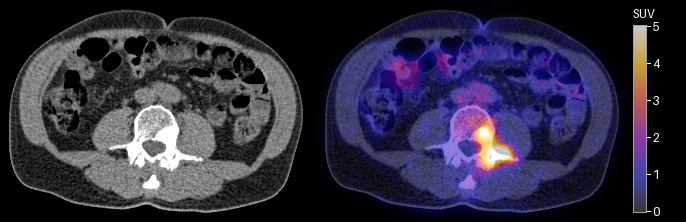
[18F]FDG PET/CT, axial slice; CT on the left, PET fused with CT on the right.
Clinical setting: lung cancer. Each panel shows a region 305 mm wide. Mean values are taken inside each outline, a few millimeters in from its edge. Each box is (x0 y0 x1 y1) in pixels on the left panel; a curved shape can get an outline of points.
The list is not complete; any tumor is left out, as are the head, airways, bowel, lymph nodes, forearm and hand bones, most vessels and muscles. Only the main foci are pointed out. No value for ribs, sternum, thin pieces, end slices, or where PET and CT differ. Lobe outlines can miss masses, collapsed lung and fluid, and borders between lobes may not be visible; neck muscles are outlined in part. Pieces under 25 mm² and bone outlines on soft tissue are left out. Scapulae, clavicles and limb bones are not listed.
Abdomen.
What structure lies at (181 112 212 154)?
Left psoas muscle, mean SUV 0.7.
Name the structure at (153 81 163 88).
Right iliac artery.
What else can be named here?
IVC: (135 88 156 104); mean SUV 1.5
Right psoas muscle: (95 108 129 147); mean SUV 0.7
Vertebrae (parts of two levels): outline 148,107 169,111 178,130 173,147 185,156 201,159 179,159 178,164 171,167 166,156 150,161 138,153 130,162 126,149 110,149 133,141 136,116 and (136 156 143 165) and (159 159 167 165) and (144 176 158 188); mean SUV 1.9 outside the focus
Aorta: (160 85 180 102); mean SUV 1.6
Left paraspinal muscles: (161 163 217 199); mean SUV 0.7
Right paraspinal muscles: (87 155 145 196); mean SUV 0.6
There is a focus of increased uptake at the edge of the spine (peak above the display maximum of SUV 5), at (162 127 194 163). Uptake next to a vertebra can come from degenerative change or muscle, though infection, inflammation or a tumor can look alike.